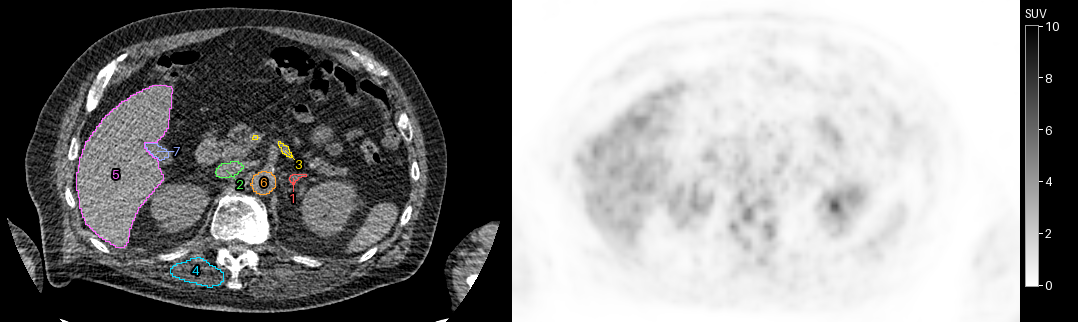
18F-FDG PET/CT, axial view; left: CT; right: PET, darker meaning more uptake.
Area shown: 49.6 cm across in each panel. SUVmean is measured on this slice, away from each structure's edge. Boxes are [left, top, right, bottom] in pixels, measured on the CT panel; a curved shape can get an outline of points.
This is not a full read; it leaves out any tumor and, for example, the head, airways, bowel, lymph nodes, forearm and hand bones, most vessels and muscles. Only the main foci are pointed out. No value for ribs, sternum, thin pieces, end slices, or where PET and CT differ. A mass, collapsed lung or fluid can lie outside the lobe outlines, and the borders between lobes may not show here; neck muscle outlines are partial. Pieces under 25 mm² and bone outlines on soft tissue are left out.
The slice passes through the abdomen.
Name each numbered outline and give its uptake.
1: left adrenal gland
2: inferior vena cava, SUVmean 2.2
3: portal and splenic vein
4: right deep back muscles, SUVmean 0.5
5: liver, SUVmean 2.4
6: aorta, SUVmean 1.3
7: gallbladder
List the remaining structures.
Left kidney: [301, 181, 357, 236]; SUVmean 2.8
Right kidney: [150, 183, 208, 231]; SUVmean 2.4
Pancreas: [221, 125, 254, 159] and [304, 152, 348, 174]; SUVmean 1.2
Spleen: [347, 203, 397, 251]; SUVmean 1.2
Left deep back muscles: [246, 263, 329, 297]; SUVmean 0.8
Vertebrae (parts of two levels): [211, 197, 266, 242] and [260, 223, 267, 241] and [216, 251, 223, 262] and [248, 251, 259, 273] and [220, 253, 252, 288]; SUVmean 2.1 outside the focus
Right ribs: [85, 97, 95, 110] and [69, 138, 77, 159] and [65, 188, 74, 205] and [90, 238, 108, 251] and [159, 251, 181, 259]
Left ribs: [398, 114, 411, 139] and [412, 161, 418, 179] and [403, 206, 411, 224] and [361, 248, 377, 261] and [295, 257, 320, 265]
Increased uptake in or close to the left kidney lies at [317, 197, 329, 213]; peak SUV 6.7 in this picture.
A focus of increased uptake lies in the spine, at [232, 209, 238, 219]; peak SUV 4.7 in this picture.